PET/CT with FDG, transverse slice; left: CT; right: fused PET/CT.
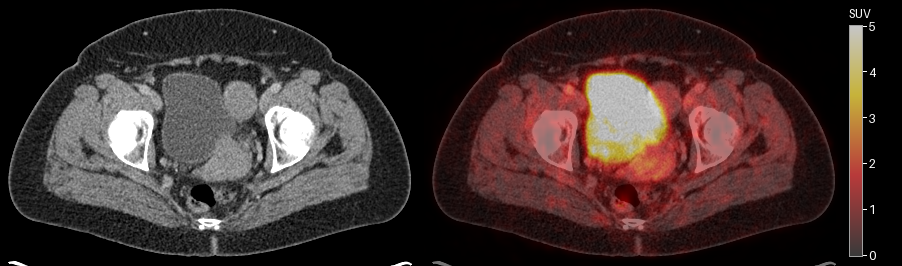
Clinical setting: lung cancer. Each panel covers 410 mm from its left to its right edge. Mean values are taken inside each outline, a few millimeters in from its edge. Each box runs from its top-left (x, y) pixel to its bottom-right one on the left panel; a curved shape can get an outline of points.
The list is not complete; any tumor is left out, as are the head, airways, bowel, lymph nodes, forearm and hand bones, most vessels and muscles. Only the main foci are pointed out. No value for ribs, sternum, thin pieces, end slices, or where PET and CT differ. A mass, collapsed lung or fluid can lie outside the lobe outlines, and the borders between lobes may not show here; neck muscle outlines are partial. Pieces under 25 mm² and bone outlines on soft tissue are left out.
Pelvic level.
Urinary bladder (162, 73) to (236, 161): peak over SUV 5, where the scale ends. The left external iliac or femoral artery is at (270, 82) to (280, 91). Right external iliac or femoral artery at (139, 85) to (149, 93). The left external iliac or femoral vein is at (259, 89) to (272, 108). The right external iliac or femoral vein is at (149, 91) to (162, 110). The left gluteus maximus is at (239, 160) to (366, 227), SUVmean about 0.6. Right gluteus maximus (49, 163) to (182, 225): SUVmean about 0.7. Left gluteus medius, (324, 105) to (363, 164), SUVmean about 0.9. The right gluteus medius is at (53, 105) to (88, 165), SUVmean about 0.8. Left gluteus minimus, (310, 100) to (334, 158), SUVmean about 0.9. Right gluteus minimus outline (90, 125) (95, 126) (98, 138) (114, 154) (115, 161) (90, 147) (84, 138): SUVmean about 0.9. The left iliopsoas is at (275, 79) to (312, 105), SUVmean about 0.9. Right iliopsoas (107, 80) to (148, 108): SUVmean about 1.0. The left ilium and acetabulum are at (265, 105) to (309, 172), SUVmean about 1.2. Right ilium and acetabulum (110, 110) to (153, 170): SUVmean about 1.1. Sacrum at (197, 219) to (219, 229). Left femur (279, 112) to (314, 148): SUVmean about 0.8. Right femur, (107, 119) to (137, 144), SUVmean about 0.6.